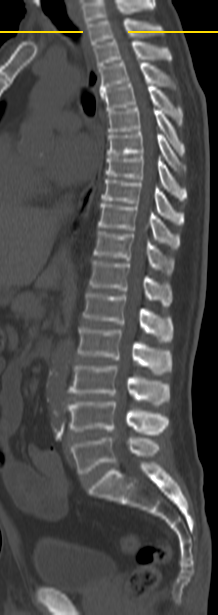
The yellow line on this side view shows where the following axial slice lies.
The line runs through the body of T2.
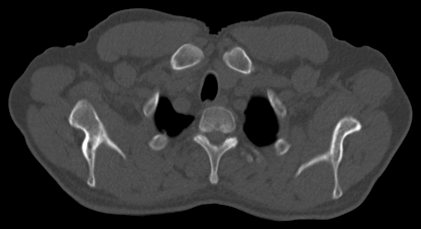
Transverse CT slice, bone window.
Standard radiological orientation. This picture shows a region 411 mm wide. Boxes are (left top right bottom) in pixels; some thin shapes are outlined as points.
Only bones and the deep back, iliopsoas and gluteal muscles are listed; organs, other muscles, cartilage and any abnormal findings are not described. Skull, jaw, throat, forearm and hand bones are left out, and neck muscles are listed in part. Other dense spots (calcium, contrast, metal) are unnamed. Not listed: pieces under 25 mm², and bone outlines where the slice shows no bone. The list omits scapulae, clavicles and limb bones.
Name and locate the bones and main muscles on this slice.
| Structure | Location |
|---|---|
| T2 | (199 106 234 132) and outline 195,135 205,136 214,146 219,146 225,139 236,139 236,145 226,149 219,158 216,183 209,180 211,161 208,152 192,138 |
| left rib 1 | (268 90 285 117) |
| left rib 2 | (274 139 288 154) |
| right rib 1 | (143 92 158 115) |
| right rib 2 | (149 135 167 149) |
| left paraspinal muscles | (220 152 251 182) |
| right paraspinal muscles | (175 147 208 179) |